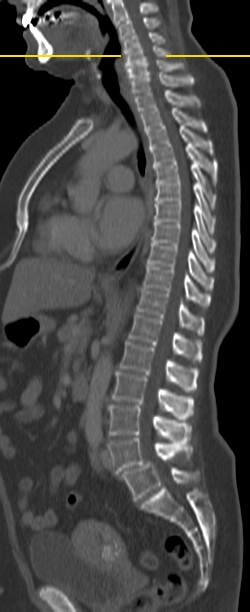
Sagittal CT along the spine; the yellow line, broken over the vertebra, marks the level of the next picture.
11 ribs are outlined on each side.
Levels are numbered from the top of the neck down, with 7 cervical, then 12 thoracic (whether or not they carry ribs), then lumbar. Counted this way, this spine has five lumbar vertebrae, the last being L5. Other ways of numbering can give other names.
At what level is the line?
The line runs through the body of C5.
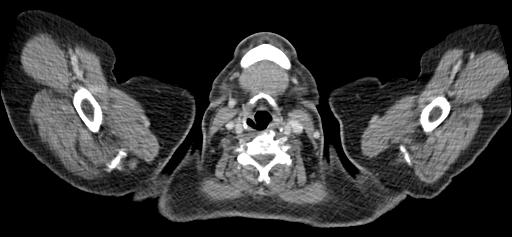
CT, axial slice, soft-tissue window.
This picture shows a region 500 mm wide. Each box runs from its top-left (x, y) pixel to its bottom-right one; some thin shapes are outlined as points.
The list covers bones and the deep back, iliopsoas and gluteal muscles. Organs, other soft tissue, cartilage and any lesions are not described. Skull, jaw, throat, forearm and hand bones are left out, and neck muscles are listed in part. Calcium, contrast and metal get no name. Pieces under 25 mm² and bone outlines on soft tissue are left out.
The C5 vertebra is at outline (272, 133) (275, 141) (286, 139) (277, 146) (279, 150) (289, 147) (284, 152) (291, 163) (275, 163) (268, 170) (267, 183) (259, 180) (261, 173) (257, 166) (239, 163) (238, 156) (246, 155) (259, 166) (268, 166) (276, 153) (247, 152) (247, 144) (258, 136) and (238, 141) to (243, 151). Left humerus at (421, 96) to (450, 130). Right humerus at (73, 86) to (101, 130). The right scapula is at (111, 153) to (123, 167). Left deep back muscles (part): (271, 167) to (288, 187). The right deep back muscles (part) are at (232, 170) to (251, 184).